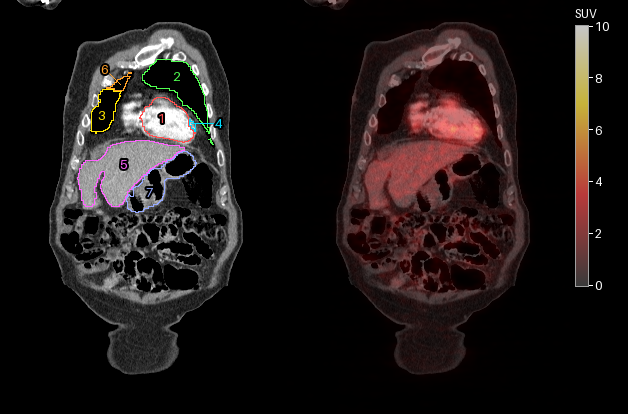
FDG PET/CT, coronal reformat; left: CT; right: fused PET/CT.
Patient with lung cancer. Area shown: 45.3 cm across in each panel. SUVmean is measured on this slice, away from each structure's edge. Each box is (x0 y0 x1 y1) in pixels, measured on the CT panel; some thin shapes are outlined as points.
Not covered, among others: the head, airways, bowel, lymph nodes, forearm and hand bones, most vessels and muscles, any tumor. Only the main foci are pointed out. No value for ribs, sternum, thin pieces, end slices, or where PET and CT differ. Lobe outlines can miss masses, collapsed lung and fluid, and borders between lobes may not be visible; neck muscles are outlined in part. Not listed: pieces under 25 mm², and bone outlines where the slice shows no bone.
The plane lies in the front part of the trunk.
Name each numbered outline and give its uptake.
1: right ventricle, SUVmean 2.9, above the liver
2: left upper lobe, SUVmean 0.5, well below the liver
3: right middle lobe, SUVmean 0.5, well below the liver
4: myocardium, peak SUV 4.2 in this picture
5: liver, SUVmean 2.2
6: right upper lobe
7: stomach, SUVmean 0.8, well below the liver
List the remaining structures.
Right atrium: (123 104 133 122)
Sternum: (134 39 162 67)
Right ribs: (101 74 107 85) and (92 93 97 105) and (81 114 88 125) and (77 131 82 144) and (71 155 77 164)
Left ribs: (177 52 185 60) and (193 64 198 73) and (202 83 207 94) and (208 104 211 116) and (210 124 214 137) and (217 149 223 164)